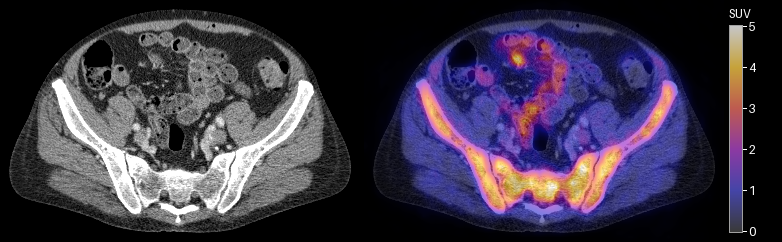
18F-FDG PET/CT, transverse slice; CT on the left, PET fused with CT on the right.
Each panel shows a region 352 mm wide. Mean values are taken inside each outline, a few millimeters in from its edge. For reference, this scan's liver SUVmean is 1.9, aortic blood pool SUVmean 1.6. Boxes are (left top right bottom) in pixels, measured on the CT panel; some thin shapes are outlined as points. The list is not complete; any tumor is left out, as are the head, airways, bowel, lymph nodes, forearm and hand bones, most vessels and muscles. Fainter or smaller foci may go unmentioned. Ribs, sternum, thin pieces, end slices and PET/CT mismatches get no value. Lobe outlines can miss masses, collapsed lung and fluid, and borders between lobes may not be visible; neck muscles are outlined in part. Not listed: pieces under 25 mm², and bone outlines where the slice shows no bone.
Pelvic level.
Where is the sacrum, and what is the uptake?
At (127 153 232 208) and (159 203 197 222); SUVmean 3.9.
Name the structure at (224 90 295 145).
Left iliopsoas, SUVmean 1.1.
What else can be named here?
Right iliac artery: (133 123 140 129)
Left iliac vein: (210 129 226 143)
Left deep back muscles: (187 212 206 220)
Left gluteus maximus: outline 296,170 309,173 306,185 251,211 236,212 250,193 280,181; SUVmean 0.8
Right deep back muscles: (147 207 172 220)
Right gluteus minimus: outline 50,96 54,96 61,119 86,146 75,142 56,128 48,112
Right gluteus medius: outline 39,113 44,113 62,138 94,157 104,167 111,182 98,182 83,172 42,157 38,148; SUVmean 0.8
Right iliac vein: (135 130 146 143)
Left ilium: outline 299,81 311,84 312,95 297,125 255,161 234,205 226,211 218,211 235,160 233,153 263,140 282,122 295,105; SUVmean 3.3
Right gluteus maximus: (48 170 121 214); SUVmean 0.8
Left iliac artery: (216 116 223 126)
Left gluteus minimus: (282 127 298 142)
Right iliopsoas: (73 92 134 145); SUVmean 0.9
Right ilium: outline 56,80 63,81 84,122 102,140 123,152 127,176 131,178 140,211 132,212 122,203 98,150 79,139 65,122 58,96 51,86; SUVmean 3.4
Left gluteus medius: outline 312,112 317,112 321,118 317,154 247,186 253,170 272,153 295,140; SUVmean 0.8
Further areas of uptake in the abdomen or pelvis: (150 57 155 62); peak SUV 4.5 in this picture.